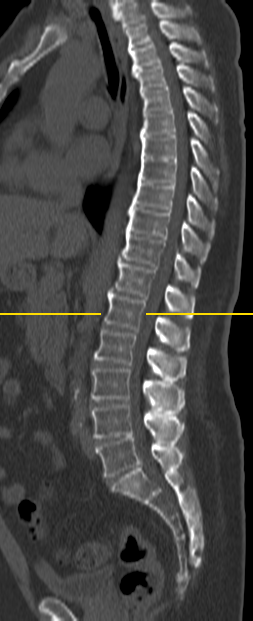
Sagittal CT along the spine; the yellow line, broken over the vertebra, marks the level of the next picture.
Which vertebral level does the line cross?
The line runs through the body of L1.
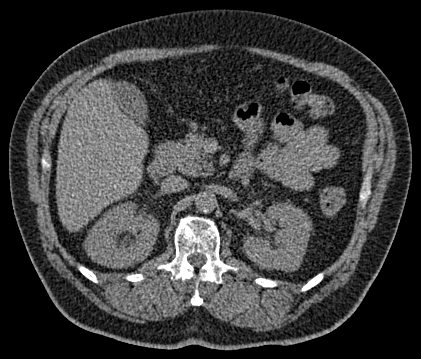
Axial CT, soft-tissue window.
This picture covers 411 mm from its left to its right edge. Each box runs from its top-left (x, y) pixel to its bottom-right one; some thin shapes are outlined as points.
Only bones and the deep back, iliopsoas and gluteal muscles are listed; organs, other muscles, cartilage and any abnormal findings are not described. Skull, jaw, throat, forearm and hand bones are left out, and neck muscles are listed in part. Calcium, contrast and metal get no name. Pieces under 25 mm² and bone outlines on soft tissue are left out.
| Structure | Location |
|---|---|
| part of T12 | (192, 292) to (201, 305) and (201, 273) to (212, 280) and (182, 272) to (191, 277) |
| L1 vertebra | (158, 216) to (237, 282) |
| left 11th rib | (302, 273) to (323, 289) |
| left 12th rib | (256, 278) to (277, 286) |
| right 11th rib | (79, 266) to (97, 282) |
| right 12th rib | (127, 275) to (141, 280) |
| left deep back muscles | (205, 275) to (283, 325) |
| right deep back muscles | (110, 275) to (188, 317) |